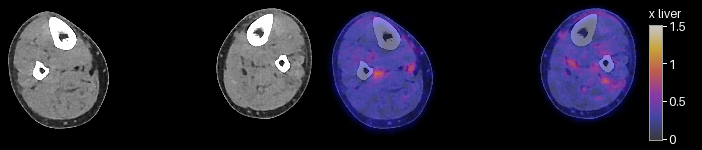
FDG PET/CT, transverse slice; CT on the left, PET fused with CT on the right.
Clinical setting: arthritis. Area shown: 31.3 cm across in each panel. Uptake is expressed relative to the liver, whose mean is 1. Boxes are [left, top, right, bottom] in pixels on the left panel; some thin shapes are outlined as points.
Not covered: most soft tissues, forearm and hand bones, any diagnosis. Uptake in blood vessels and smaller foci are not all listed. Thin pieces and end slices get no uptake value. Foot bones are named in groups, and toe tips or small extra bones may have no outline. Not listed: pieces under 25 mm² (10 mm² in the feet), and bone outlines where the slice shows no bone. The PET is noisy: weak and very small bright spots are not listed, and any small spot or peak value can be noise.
Lower legs.
On this slice:
- Left fibula: [276, 55, 290, 72]
- Right fibula: [32, 61, 48, 80]
- Left tibia: [247, 13, 274, 46]; mean uptake 0.1 times the liver's
- Right tibia: [49, 16, 75, 49]; mean uptake 0.1 times the liver's